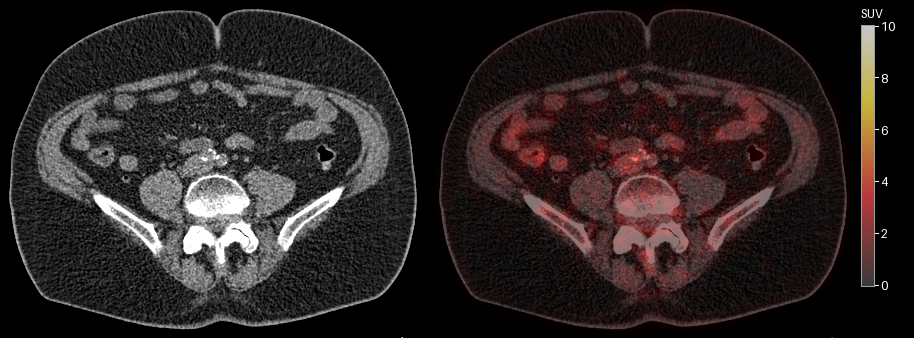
18F-FDG PET/CT, axial slice; CT on the left, PET fused with CT on the right.
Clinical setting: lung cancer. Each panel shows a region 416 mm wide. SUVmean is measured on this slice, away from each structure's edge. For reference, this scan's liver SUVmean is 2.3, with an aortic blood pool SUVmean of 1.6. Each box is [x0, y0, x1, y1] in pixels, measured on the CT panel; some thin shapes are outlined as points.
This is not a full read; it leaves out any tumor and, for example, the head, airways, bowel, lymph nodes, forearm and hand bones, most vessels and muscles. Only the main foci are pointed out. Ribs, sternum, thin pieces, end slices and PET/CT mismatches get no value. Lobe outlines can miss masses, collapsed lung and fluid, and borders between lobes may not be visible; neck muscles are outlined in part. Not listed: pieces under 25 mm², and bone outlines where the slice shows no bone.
Lower abdomen, at the iliac crests.
On this slice:
- Left common iliac artery: [216, 154, 227, 165]
- Right common iliac artery: [200, 148, 216, 161]
- Right common iliac vein: [183, 162, 196, 175]
- Left deep back muscles: [230, 239, 278, 287]; SUVmean 0.8
- Right deep back muscles: [163, 239, 213, 288]; SUVmean 0.8
- Left gluteus medius: [300, 223, 321, 238]
- Right gluteus medius: outline 106,219 115,220 130,229 138,237 141,243 139,247 117,235 106,224
- Left psoas: [248, 171, 292, 211]; SUVmean 0.6
- Right psoas: [140, 171, 181, 218]; SUVmean 0.9
- Left ilium: outline 337,186 343,186 339,198 305,222 296,231 287,250 282,250 277,237 285,222; SUVmean 1.3
- Right ilium: outline 91,189 152,225 161,242 159,252 154,255 135,231 103,211 94,201; SUVmean 1.3
- Vertebrae (parts of two levels): [185, 174, 249, 216] and [231, 222, 256, 252] and [183, 226, 202, 253] and [216, 229, 250, 262] and [188, 231, 213, 253]; SUVmean 1.5